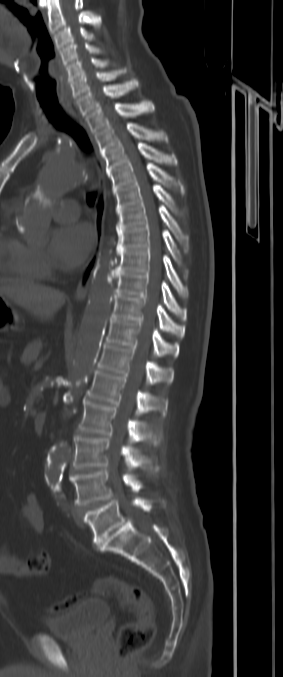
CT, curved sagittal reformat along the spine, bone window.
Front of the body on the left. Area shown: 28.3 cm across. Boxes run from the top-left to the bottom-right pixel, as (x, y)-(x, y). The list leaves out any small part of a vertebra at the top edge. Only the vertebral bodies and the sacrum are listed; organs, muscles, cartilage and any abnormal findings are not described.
[{"structure": "C2", "location": "(47, 0)-(65, 33) (only partly shown)"}, {"structure": "C3", "location": "(55, 29)-(72, 45)"}, {"structure": "C4", "location": "(61, 46)-(76, 62)"}, {"structure": "C5", "location": "(67, 63)-(82, 78)"}, {"structure": "C6", "location": "(71, 77)-(88, 95)"}, {"structure": "C7", "location": "(77, 96)-(97, 112)"}, {"structure": "T1", "location": "(87, 112)-(105, 129)"}, {"structure": "T2", "location": "(97, 129)-(117, 149)"}, {"structure": "T3", "location": "(104, 149)-(125, 168)"}, {"structure": "T4", "location": "(109, 166)-(134, 187)"}, {"structure": "T5", "location": "(115, 185)-(141, 207)"}, {"structure": "T6", "location": "(120, 208)-(146, 227)"}, {"structure": "T7", "location": "(120, 228)-(149, 249)"}, {"structure": "T8", "location": "(120, 253)-(149, 271)"}, {"structure": "T9", "location": "(118, 274)-(147, 295)"}, {"structure": "T10", "location": "(114, 298)-(142, 319)"}, {"structure": "T11", "location": "(108, 320)-(140, 345)"}, {"structure": "T12", "location": "(100, 346)-(133, 373)"}, {"structure": "L1", "location": "(90, 374)-(125, 403)"}, {"structure": "L2", "location": "(81, 404)-(115, 432)"}, {"structure": "L3", "location": "(74, 438)-(108, 467)"}, {"structure": "L4", "location": "(72, 472)-(110, 505)"}, {"structure": "L5", "location": "(86, 502)-(121, 540)"}, {"structure": "sacrum and coccyx", "location": "(101, 520)-(188, 668)"}]